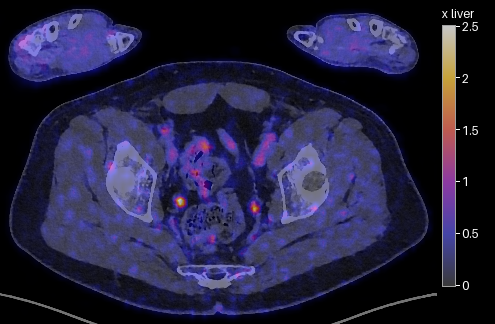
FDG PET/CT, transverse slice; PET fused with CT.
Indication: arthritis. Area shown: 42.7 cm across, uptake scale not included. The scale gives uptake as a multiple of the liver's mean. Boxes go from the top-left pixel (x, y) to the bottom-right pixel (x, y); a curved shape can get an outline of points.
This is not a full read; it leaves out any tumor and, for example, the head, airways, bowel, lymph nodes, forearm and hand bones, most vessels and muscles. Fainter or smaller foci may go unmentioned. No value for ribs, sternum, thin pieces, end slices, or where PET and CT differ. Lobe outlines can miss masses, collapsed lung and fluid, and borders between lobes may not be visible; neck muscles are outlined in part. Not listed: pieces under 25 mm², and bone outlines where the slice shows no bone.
Pelvic level.
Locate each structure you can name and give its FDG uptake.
Outlined structures:
Left external iliac or femoral artery: (262, 134) to (275, 145)
Right external iliac or femoral artery: (160, 133) to (170, 144)
Left external iliac or femoral vein: (253, 145) to (267, 165); mean uptake 0.9 times the liver's
Right external iliac or femoral vein: (165, 143) to (176, 165)
Left gluteus maximus: outline (382, 202) (386, 219) (383, 230) (373, 241) (270, 287) (259, 287) (254, 282) (256, 274) (283, 251) (304, 240) (338, 230) (357, 217) (366, 216); mean uptake 0.3 times the liver's
Right gluteus maximus: outline (54, 199) (59, 200) (77, 222) (115, 234) (161, 257) (178, 276) (178, 287) (167, 289) (59, 249) (50, 241) (45, 229); mean uptake 0.2 times the liver's
Left gluteus medius: (334, 137) to (383, 221); mean uptake 0.3 times the liver's
Right gluteus medius: (54, 133) to (98, 222); mean uptake 0.2 times the liver's
Left gluteus minimus: outline (334, 140) (341, 140) (341, 155) (349, 168) (349, 181) (338, 205) (323, 218) (313, 221) (311, 219) (324, 205) (333, 185) (331, 145); mean uptake 0.3 times the liver's
Right gluteus minimus: outline (96, 142) (105, 190) (121, 212) (114, 212) (102, 204) (88, 182) (86, 160); mean uptake 0.3 times the liver's
Left iliopsoas: (268, 114) to (324, 167); mean uptake 0.2 times the liver's
Right iliopsoas: (110, 115) to (162, 167); mean uptake 0.2 times the liver's
Left ilium and acetabulum: (277, 145) to (329, 224); mean uptake 0.3 times the liver's
Right ilium and acetabulum: (106, 141) to (156, 223); mean uptake 0.3 times the liver's
Sacrum: (177, 265) to (254, 287); mean uptake 0.4 times the liver's
Left femur: (309, 178) to (317, 186)